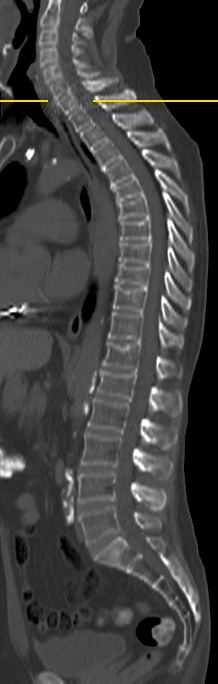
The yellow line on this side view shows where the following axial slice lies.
Level: C7.
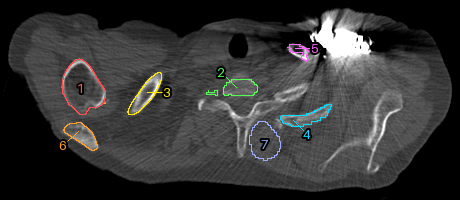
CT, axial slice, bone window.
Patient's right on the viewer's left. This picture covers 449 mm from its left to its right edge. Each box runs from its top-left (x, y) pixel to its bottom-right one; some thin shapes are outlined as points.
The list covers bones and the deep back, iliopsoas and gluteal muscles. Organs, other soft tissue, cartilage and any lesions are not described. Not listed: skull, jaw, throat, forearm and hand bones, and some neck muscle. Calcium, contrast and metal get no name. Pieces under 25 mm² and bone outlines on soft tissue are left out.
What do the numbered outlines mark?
1: right humerus
2: C7 vertebra
3: right clavicle
4: left 2nd rib
5: left clavicle
6: right scapula
7: left deep back muscles
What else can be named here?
Part of T1: outline (201, 99) (209, 104) (215, 99) (227, 102) (240, 116) (248, 115) (255, 102) (266, 99) (277, 99) (282, 106) (258, 115) (251, 122) (245, 149) (242, 157) (238, 157) (234, 119) (227, 109) (198, 109)
Part of T2: (275, 119) to (282, 128)
Left 1st rib: (273, 82) to (307, 103)
Right 1st rib: (198, 99) to (204, 105)
Left scapula: outline (387, 88) (398, 90) (403, 104) (387, 119) (373, 156) (377, 169) (368, 171) (366, 168) (367, 148) (347, 147) (335, 155) (326, 168) (319, 170) (319, 164) (330, 152) (363, 132) (367, 122) (365, 114) (378, 94)
Right deep back muscles: (201, 115) to (231, 149)